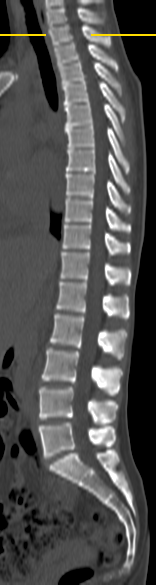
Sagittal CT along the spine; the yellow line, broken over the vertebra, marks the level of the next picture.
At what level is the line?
The slice is at T2.
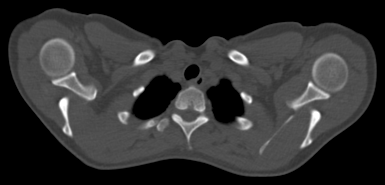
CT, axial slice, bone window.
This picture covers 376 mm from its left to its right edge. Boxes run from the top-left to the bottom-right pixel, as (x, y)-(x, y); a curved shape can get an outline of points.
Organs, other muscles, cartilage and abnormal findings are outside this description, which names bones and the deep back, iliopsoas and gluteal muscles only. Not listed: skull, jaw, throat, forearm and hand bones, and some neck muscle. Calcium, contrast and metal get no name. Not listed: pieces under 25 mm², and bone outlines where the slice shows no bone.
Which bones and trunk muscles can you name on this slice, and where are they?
[{"structure": "T2 vertebra", "location": "(175, 87)-(205, 112) and outline (201, 115) (208, 118) (207, 122) (195, 128) (188, 136) (188, 140) (181, 127) (172, 120) (172, 116) (179, 116) (186, 123) (191, 123)"}, {"structure": "part of T3", "location": "(157, 119)-(167, 131)"}, {"structure": "left 1st rib", "location": "(240, 93)-(252, 103)"}, {"structure": "left 2nd rib", "location": "(237, 117)-(252, 129)"}, {"structure": "right 1st rib", "location": "(133, 87)-(144, 96)"}, {"structure": "right 2nd rib", "location": "(117, 111)-(129, 124)"}, {"structure": "right 3rd rib", "location": "(142, 117)-(160, 129)"}, {"structure": "left clavicle", "location": "(227, 49)-(248, 65)"}, {"structure": "right clavicle", "location": "(134, 49)-(155, 65)"}, {"structure": "left humerus", "location": "(312, 53)-(347, 92)"}, {"structure": "right humerus", "location": "(40, 38)-(74, 76)"}, {"structure": "left scapula", "location": "outline (310, 79) (331, 93) (314, 104) (320, 118) (311, 132) (311, 142) (300, 148) (308, 114) (297, 112) (272, 137) (260, 155) (259, 149) (264, 143) (296, 113) (286, 105) (285, 98) (290, 101) (299, 96)"}, {"structure": "right scapula", "location": "outline (71, 69) (82, 84) (92, 84) (96, 89) (95, 96) (86, 102) (78, 98) (71, 100) (68, 114) (71, 137) (63, 131) (64, 118) (59, 108) (65, 90) (50, 79)"}, {"structure": "left deep back muscles", "location": "(193, 127)-(221, 149)"}, {"structure": "right deep back muscles", "location": "(156, 125)-(184, 146)"}]